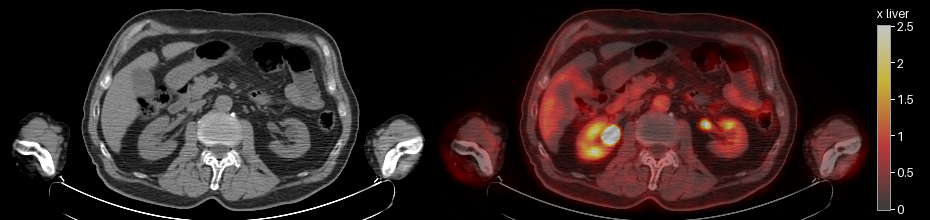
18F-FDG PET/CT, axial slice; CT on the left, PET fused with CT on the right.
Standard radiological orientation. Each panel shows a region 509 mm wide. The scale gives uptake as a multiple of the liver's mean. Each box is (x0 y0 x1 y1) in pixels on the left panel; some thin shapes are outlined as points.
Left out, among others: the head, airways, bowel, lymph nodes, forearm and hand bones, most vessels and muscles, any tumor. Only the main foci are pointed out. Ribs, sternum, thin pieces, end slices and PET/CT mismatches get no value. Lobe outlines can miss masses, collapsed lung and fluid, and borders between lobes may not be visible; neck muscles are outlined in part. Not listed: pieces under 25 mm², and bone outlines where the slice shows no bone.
The slice passes through the abdomen.
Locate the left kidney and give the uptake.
At (269 118 310 157); mean uptake 0.9 times the liver's.
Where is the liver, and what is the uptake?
At (101 52 157 152) and (162 41 193 58); mean uptake on this slice 0.7 times the whole liver's mean.
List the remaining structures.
Right kidney: (138 116 177 159); mean uptake 1.5 times the liver's
Left deep back muscles: (223 163 273 198); mean uptake 0.4 times the liver's
Gallbladder: (132 68 154 94); mean uptake 0.7 times the liver's
Stomach: (170 39 236 80); mean uptake 0.2 times the liver's
Vertebrae (parts of two levels): (198 150 209 165) and (228 150 240 166) and (206 157 232 189)
Left humerus: (383 137 421 174); mean uptake 0.2 times the liver's
Right ribs: (93 105 98 116) and (101 143 108 156) and (134 173 144 177)
Pancreas: (189 75 212 98); mean uptake 0.7 times the liver's
Inferior vena cava: (188 100 205 111)
Right deep back muscles: (161 164 209 194); mean uptake 0.4 times the liver's
Right psoas: (183 124 195 153)
Right humerus: (18 141 53 173); mean uptake 0.2 times the liver's
Aorta: (215 95 232 111); mean uptake 1.0 times the liver's
Left psoas: (244 123 252 152)
Left rib: (332 144 339 153)
On PET there is increased uptake at (152 128 158 134), (152 149 160 154) and (164 125 181 144), in or next to the right kidney (highest among them: peak over 2.5 x liver, where the scale ends).
Further areas of uptake in the abdomen or pelvis: (263 121 271 127); peak over 2.5 x liver, where the scale ends.